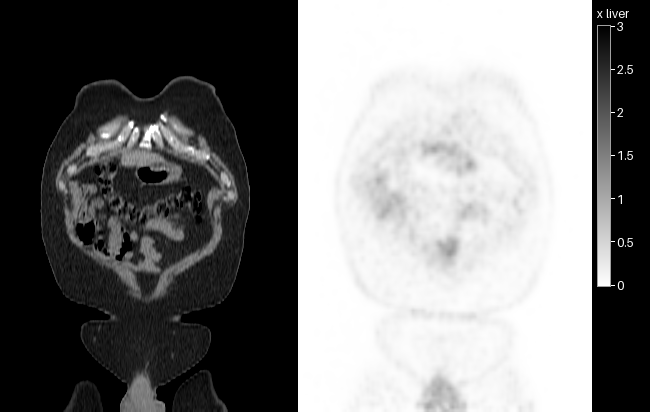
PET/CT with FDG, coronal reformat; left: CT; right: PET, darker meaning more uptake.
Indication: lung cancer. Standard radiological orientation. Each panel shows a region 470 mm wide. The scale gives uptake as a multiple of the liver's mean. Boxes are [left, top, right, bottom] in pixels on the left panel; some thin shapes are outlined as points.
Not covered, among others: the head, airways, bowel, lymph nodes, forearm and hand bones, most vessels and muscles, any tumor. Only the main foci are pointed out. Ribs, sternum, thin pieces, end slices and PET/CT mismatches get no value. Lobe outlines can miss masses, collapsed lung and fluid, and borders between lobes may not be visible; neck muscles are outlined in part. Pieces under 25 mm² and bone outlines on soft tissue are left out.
The plane lies in the front part of the trunk.
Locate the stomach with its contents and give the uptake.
At [135, 162, 182, 183]; about 0.3 x liver.
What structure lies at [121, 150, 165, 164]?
Liver.
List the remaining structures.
Sternum: [143, 125, 153, 143]